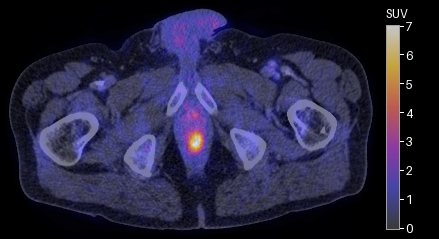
FDG PET/CT, axial view; fused image.
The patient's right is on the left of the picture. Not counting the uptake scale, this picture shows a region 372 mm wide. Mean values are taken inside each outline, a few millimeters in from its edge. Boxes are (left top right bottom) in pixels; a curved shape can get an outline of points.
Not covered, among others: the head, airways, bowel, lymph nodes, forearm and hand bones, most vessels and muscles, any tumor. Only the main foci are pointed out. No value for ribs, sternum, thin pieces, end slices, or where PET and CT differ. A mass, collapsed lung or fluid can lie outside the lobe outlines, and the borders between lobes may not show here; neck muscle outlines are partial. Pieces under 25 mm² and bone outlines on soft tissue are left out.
Pelvis.
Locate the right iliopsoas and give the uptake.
At (73 93 95 109); SUVmean about 0.8.
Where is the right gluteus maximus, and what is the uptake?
At (39 163 178 218); SUVmean about 0.5.
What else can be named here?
Right femur: (39 112 98 165); SUVmean about 0.6
Left femur: (287 99 336 150); SUVmean about 0.7
Left iliopsoas: (286 80 305 99); SUVmean about 0.6
Right pubic bone: (167 82 186 116); SUVmean about 1.3
Left pubic bone: (195 80 217 116); SUVmean about 1.4
Left ischium: (230 128 265 169); SUVmean about 1.1
Right ischium: (124 134 155 176); SUVmean about 1.1
Left gluteus maximus: (219 151 346 215); SUVmean about 0.5
There is increased uptake outside the named organs at (189 133 202 151) (peak over SUV 7, where the scale ends).